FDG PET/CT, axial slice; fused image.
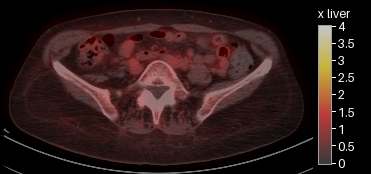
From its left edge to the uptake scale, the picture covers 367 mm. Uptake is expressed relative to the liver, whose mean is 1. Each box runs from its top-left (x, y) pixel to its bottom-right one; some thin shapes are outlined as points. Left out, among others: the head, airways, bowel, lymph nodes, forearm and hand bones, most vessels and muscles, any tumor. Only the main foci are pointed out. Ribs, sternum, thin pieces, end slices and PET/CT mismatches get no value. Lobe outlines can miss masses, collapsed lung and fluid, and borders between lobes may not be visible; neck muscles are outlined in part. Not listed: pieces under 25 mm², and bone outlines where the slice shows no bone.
Lower abdomen, at the iliac crests.
Left iliac artery at (179, 59) to (187, 67). Right iliac artery: (129, 58) to (137, 63). Left iliac vein: (162, 54) to (181, 68). The right iliac vein is at (130, 62) to (141, 74). Left deep back muscles (162, 110) to (193, 134): mean uptake 0.4 times the liver's. Right deep back muscles (119, 103) to (152, 133): mean uptake 0.4 times the liver's. Left gluteus medius: outline (257, 79) (261, 80) (261, 84) (251, 95) (230, 106) (217, 109) (225, 98). The right gluteus medius is at outline (60, 78) (69, 81) (88, 94) (95, 101) (97, 108) (94, 109) (71, 95) (60, 84). Left psoas, (187, 63) to (209, 82), mean uptake 0.4 times the liver's. The left iliacus is at (211, 82) to (229, 89). The right psoas is at (113, 63) to (127, 75). Right iliopsoas: (95, 75) to (103, 80). Left ilium outline (267, 58) (271, 59) (271, 64) (264, 74) (221, 99) (201, 121) (197, 117) (207, 94) (238, 83): mean uptake 0.6 times the liver's. The right ilium is at outline (55, 60) (88, 84) (106, 90) (116, 117) (111, 120) (87, 92) (60, 75) (54, 68), mean uptake 0.7 times the liver's. Vertebra, (137, 61) to (188, 123), mean uptake 0.7 times the liver's.